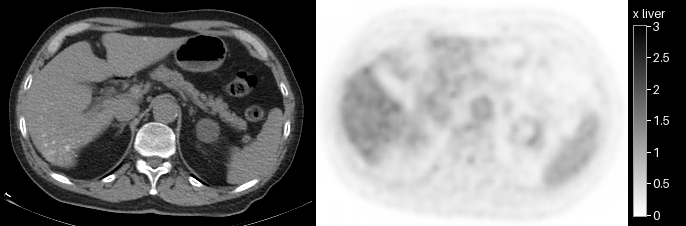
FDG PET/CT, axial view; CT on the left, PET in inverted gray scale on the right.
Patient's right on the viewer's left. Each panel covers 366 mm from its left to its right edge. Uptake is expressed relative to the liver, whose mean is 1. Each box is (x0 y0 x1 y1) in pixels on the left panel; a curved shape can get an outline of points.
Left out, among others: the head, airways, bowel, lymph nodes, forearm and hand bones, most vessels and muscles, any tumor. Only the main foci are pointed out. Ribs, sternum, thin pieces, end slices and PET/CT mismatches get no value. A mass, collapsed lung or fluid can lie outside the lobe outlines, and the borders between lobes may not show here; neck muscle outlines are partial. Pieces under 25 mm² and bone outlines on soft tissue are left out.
Abdomen.
Left adrenal gland: (189 107 193 115). Right adrenal gland at (112 122 126 134). Gallbladder at (83 82 90 86). Left kidney: (197 118 218 141). Liver, (25 32 187 166), mean uptake on this slice 0.9 times the whole liver's mean. Pancreas outline 160,66 181,73 183,80 190,82 200,93 222,99 230,113 246,122 245,129 238,129 224,121 218,112 212,113 209,106 188,97 183,90 152,77 151,73: mean uptake 0.5 times the liver's. Spleen, (226 108 282 184), mean uptake 0.8 times the liver's. Stomach, (174 34 227 71), mean uptake 0.3 times the liver's. Aorta, (152 95 178 122), mean uptake 0.9 times the liver's. Inferior vena cava, (114 103 138 121), mean uptake 0.8 times the liver's. Portal and splenic vein: (98 98 114 106) and (193 100 204 108). Left deep back muscles (159 176 215 204): mean uptake 0.3 times the liver's. Right deep back muscles (92 174 146 199): mean uptake 0.3 times the liver's. Vertebrae (parts of two levels) at (136 123 173 140) and (137 147 173 157) and (137 161 144 165) and (164 163 169 166) and outline 142,165 151,169 161,167 167,169 167,172 162,173 156,179 154,184 155,193 153,194 150,192 152,184 149,176 138,169 138,166. The right ribs are at (24 76 31 89) and (20 118 25 136) and (52 174 71 184) and (103 175 115 181). Left ribs: (280 84 287 95) and (284 122 289 137) and (189 177 200 185) and (234 180 256 191).